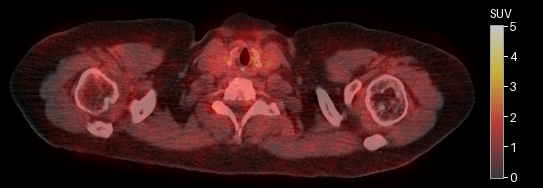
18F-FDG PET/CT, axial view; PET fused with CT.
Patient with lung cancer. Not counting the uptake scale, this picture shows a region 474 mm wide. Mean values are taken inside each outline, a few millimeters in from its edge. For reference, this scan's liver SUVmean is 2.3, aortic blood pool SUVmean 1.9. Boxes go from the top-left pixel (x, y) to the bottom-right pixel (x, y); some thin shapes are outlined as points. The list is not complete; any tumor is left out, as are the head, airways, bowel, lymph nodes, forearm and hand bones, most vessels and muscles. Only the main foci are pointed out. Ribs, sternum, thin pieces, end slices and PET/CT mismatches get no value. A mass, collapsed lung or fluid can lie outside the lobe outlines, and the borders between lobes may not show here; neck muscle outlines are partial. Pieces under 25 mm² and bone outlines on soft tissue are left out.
The slice passes through the lower neck.
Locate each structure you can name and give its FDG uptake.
Outlined structures:
Right thyroid lobe: (218, 56) to (226, 71)
Left deep back muscles (part): (245, 117) to (272, 142); SUVmean 1.1
Right deep back muscles (part): (202, 114) to (230, 137); SUVmean 1.0
Left clavicle: (318, 90) to (346, 126); SUVmean 0.8
Right clavicle: (128, 92) to (154, 122); SUVmean 0.9
Left humerus: (365, 75) to (407, 125); SUVmean 0.9
Right humerus: (75, 68) to (117, 115); SUVmean 1.1
Left scapula: (364, 134) to (386, 149) and (345, 81) to (360, 103); SUVmean 1.0
Right scapula: (87, 120) to (111, 136); SUVmean 1.0
Vertebrae (parts of two levels): (208, 78) to (255, 99) and outline (215, 101) (220, 101) (226, 106) (235, 115) (238, 123) (253, 106) (260, 108) (261, 111) (247, 117) (240, 129) (240, 140) (235, 140) (233, 137) (236, 134) (235, 121) (226, 113) (216, 111) (213, 107) and (255, 101) to (278, 114); SUVmean 1.7